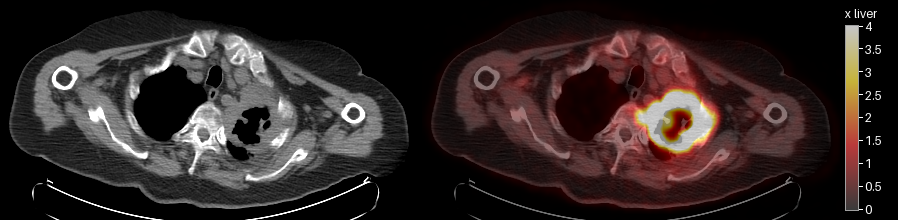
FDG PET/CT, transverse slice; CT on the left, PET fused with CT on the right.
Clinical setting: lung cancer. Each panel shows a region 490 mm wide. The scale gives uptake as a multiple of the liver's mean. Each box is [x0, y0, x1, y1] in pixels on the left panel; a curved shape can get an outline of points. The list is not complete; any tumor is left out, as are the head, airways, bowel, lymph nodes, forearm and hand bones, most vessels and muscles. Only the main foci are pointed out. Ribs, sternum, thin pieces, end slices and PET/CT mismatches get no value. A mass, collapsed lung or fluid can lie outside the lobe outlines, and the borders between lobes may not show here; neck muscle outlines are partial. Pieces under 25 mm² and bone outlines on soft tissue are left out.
The slice passes through the thoracic inlet.
Right upper lobe [135, 67, 204, 139]: mean uptake 0.2 times the liver's. Left thyroid lobe at [222, 60, 229, 72]. Left deep back muscles [199, 150, 219, 171]: mean uptake 0.6 times the liver's. Right deep back muscles, [169, 143, 193, 165], mean uptake 0.4 times the liver's. Left clavicle at [231, 47, 247, 63]. Right clavicle [181, 35, 205, 55]: mean uptake 0.7 times the liver's. Left humerus [342, 103, 364, 122]: mean uptake 0.2 times the liver's. Right humerus [52, 66, 77, 89]: mean uptake 0.2 times the liver's. The left scapula is at outline 300,148 306,153 302,159 291,161 269,178 250,179 247,177 248,174 257,177 273,173 280,169. Right scapula at outline 99,106 113,134 132,149 136,149 138,153 146,152 145,157 131,153 117,142 102,119 92,120 89,111 95,110. Sternum: [226, 35, 243, 50] and [202, 33, 212, 44]. The vertebrae (parts of two levels) are at [192, 104, 218, 126] and outline 197,125 199,127 196,136 202,143 209,138 209,129 214,129 214,138 220,152 217,153 212,148 204,149 196,158 190,173 196,146 192,142 179,139, mean uptake 0.8 times the liver's. Right ribs: [149, 57, 169, 74] and [130, 87, 138, 98] and [129, 114, 141, 134] and [181, 126, 186, 132]. Left ribs at [254, 68, 268, 83] and [278, 98, 288, 114] and [271, 130, 286, 146] and [217, 132, 225, 144].
An area of increased uptake lies in the chest, left of the midline, covering [213, 87, 296, 155]; peak above 4 times the liver's mean, the top of the scale.